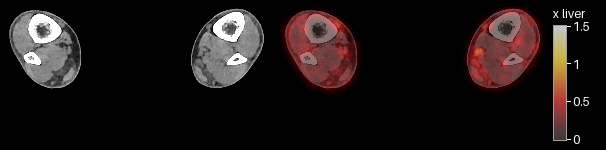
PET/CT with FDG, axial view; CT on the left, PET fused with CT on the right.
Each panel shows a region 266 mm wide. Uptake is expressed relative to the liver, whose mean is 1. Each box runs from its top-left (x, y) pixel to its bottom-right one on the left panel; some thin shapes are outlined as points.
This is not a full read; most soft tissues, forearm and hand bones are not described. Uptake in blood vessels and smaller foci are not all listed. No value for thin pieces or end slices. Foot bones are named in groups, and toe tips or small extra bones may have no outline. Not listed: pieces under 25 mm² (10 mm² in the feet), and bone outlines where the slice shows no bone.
Lower legs.
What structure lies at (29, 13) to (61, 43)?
Right tibia, mean uptake 0.1 times the liver's.
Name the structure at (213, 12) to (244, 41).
Left tibia, mean uptake 0.1 times the liver's.
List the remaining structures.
Left fibula: (228, 53) to (246, 64)
Right fibula: (24, 52) to (40, 64)